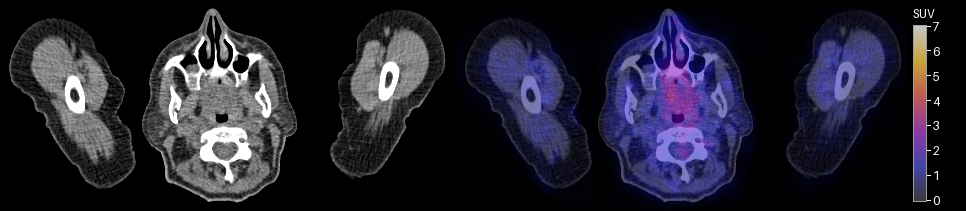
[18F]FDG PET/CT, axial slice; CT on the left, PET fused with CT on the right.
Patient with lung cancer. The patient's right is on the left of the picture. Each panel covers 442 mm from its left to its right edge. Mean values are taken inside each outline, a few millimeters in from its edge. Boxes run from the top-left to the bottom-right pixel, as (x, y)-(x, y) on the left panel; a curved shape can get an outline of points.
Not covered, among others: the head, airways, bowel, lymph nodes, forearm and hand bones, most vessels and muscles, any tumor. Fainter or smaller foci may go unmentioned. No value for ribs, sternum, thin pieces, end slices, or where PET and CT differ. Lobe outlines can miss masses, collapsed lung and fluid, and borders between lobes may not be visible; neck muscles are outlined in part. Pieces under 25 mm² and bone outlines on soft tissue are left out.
Level of the upper cervical spine.
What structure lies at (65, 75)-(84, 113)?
Right humerus, mean SUV 0.8.
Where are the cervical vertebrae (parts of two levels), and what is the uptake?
At (201, 127)-(249, 162) and (245, 150)-(250, 159) and (219, 160)-(232, 182); mean SUV 1.7.
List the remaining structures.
Left humerus: (379, 61)-(398, 100); mean SUV 0.9